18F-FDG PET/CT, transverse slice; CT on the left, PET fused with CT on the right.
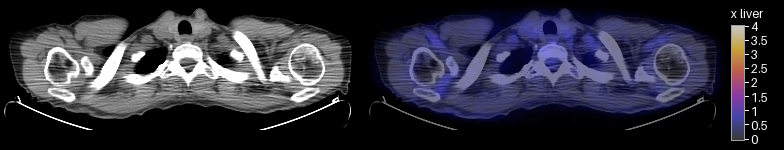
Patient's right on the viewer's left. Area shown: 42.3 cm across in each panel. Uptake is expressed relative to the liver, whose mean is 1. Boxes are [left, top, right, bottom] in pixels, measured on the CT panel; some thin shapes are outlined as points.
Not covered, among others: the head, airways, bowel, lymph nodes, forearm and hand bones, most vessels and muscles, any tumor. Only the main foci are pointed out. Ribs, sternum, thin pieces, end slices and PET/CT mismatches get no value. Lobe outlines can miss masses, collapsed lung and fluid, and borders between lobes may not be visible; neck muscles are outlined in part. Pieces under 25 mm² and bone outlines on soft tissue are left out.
The slice passes through the thoracic inlet.
Upper lobe of the right lung at [136, 48, 165, 72]. Left lobe of the thyroid at [190, 21, 202, 35]. Right lobe of the thyroid at [169, 21, 179, 37]. The left paraspinal muscles are at [192, 76, 212, 94], about 0.3 x liver. Right paraspinal muscles, [160, 76, 183, 94], about 0.4 x liver. The left clavicle is at outline 236,34 243,35 249,41 268,81 256,75 248,55 236,39. Right clavicle outline 119,50 121,55 111,78 98,89 89,86 87,83 101,72 108,60: about 0.4 x liver. Left humerus [289, 44, 324, 86]: about 0.1 x liver. Right humerus, [44, 47, 78, 87], about 0.2 x liver. Left scapula: [269, 66, 293, 82] and [293, 87, 317, 100]. Right scapula at [49, 86, 74, 100] and [82, 59, 93, 77]. The vertebrae (parts of two levels) are at [172, 44, 201, 59] and [161, 60, 216, 78] and [180, 71, 198, 83]. Right ribs at [132, 52, 144, 61] and outline 170,58 168,65 151,79 141,83 127,81 126,77 129,75 143,76 152,73. The left ribs are at [230, 51, 241, 60] and outline 205,56 228,71 245,74 245,78 232,81 216,73 205,59.